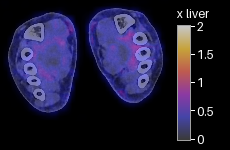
FDG PET/CT, axial slice; PET fused with CT.
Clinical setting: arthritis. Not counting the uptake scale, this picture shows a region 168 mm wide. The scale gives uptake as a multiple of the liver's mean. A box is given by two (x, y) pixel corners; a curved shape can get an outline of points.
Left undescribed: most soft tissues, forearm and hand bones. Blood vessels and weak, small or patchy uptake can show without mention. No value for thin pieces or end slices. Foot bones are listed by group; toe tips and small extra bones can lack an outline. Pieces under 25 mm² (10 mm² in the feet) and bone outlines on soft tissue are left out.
Ankle or foot level.
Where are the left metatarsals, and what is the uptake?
Outline (119, 14) (131, 15) (135, 20) (132, 30) (145, 32) (148, 37) (152, 67) (148, 72) (148, 83) (143, 88) (138, 85) (138, 60) (132, 34) (121, 34) (116, 28) (115, 17); about 0.2 x liver.
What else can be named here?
Right metatarsals: (20, 23)-(45, 100); about 0.2 x liver